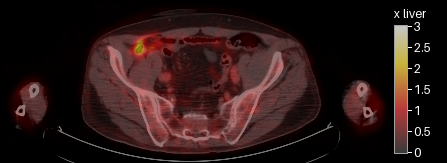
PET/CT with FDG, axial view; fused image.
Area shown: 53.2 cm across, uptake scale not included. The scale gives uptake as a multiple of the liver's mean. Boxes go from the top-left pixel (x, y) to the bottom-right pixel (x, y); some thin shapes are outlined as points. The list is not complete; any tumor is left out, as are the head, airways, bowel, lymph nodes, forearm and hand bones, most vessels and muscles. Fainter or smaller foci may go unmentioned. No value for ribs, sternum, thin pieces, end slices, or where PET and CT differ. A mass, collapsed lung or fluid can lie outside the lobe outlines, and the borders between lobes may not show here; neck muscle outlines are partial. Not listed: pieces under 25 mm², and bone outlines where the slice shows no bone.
The slice passes through the pelvis.
| Structure | Location | Uptake |
|---|---|---|
| left iliac artery | (231, 66) to (235, 72) | - |
| right iliac artery | (160, 67) to (163, 75) | - |
| left iliac vein | (231, 72) to (239, 83) | - |
| right iliac vein | (160, 75) to (167, 82) | - |
| left deep back muscles | (204, 140) to (221, 145) | - |
| right deep back muscles | (170, 138) to (191, 146) | - |
| left gluteus maximus | outline (283, 108) (287, 108) (287, 111) (279, 123) (256, 138) (243, 141) (244, 136) (257, 123) | mean uptake 0.3 times the liver's |
| right gluteus maximus | (111, 115) to (147, 141) | mean uptake 0.3 times the liver's |
| left gluteus medius | outline (298, 61) (303, 66) (304, 82) (301, 91) (292, 99) (254, 120) (253, 115) (257, 107) (268, 93) (286, 78) | mean uptake 0.3 times the liver's |
| right gluteus medius | outline (94, 60) (107, 80) (135, 104) (140, 115) (139, 120) (113, 111) (102, 101) (90, 75) (91, 64) | mean uptake 0.3 times the liver's |
| left gluteus minimus | outline (289, 55) (294, 55) (296, 60) (283, 78) (267, 90) (281, 72) (285, 59) | - |
| right gluteus minimus | outline (101, 52) (105, 53) (110, 68) (130, 93) (112, 82) (100, 68) (99, 55) | mean uptake 0.3 times the liver's |
| left iliopsoas | (236, 41) to (285, 88) | mean uptake 0.2 times the liver's |
| right iliopsoas | (113, 42) to (160, 89) | mean uptake 0.4 times the liver's |
| left ilium | outline (278, 52) (282, 61) (281, 71) (259, 95) (238, 139) (229, 143) (224, 134) (232, 122) (236, 99) (263, 80) (274, 55) | mean uptake 0.6 times the liver's |
| right ilium | outline (108, 47) (119, 53) (126, 79) (153, 93) (156, 112) (166, 136) (161, 146) (153, 141) (148, 132) (136, 93) (118, 77) (112, 68) | mean uptake 0.6 times the liver's |
| sacrum | (155, 96) to (235, 140) | mean uptake 0.5 times the liver's |
Further areas of uptake in the abdomen or pelvis: (137, 45) to (141, 51); peak uptake 2.3 times the liver's mean.